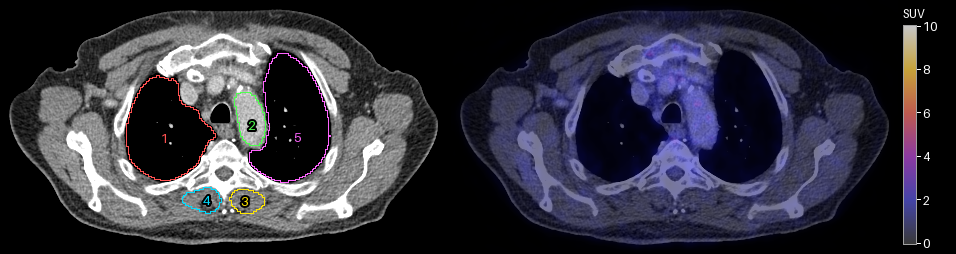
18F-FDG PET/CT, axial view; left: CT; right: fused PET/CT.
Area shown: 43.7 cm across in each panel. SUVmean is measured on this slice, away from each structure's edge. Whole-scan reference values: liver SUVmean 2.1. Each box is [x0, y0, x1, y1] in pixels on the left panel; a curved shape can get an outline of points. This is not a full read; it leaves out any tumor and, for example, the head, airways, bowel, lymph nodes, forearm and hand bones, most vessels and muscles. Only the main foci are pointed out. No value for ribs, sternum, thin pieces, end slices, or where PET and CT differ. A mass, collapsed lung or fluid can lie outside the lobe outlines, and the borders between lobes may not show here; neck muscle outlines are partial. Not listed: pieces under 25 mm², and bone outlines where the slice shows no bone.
Thoracic level.
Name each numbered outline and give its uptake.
1: right upper lobe, SUVmean 0.4, well below the liver
2: aorta, SUVmean 1.9, similar to the liver
3: left deep back muscles, SUVmean 0.7
4: right deep back muscles, SUVmean 0.7
5: left upper lobe, SUVmean 0.4, well below the liver
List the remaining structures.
Right clavicle: [187, 68, 203, 81]
Left scapula: outline 375,139 382,143 382,149 368,159 364,177 347,194 352,207 349,216 338,217 332,209 300,213 304,204 326,204 338,198 362,174 363,149; SUVmean 0.9
Right scapula: outline 71,131 81,131 86,135 97,172 116,189 138,197 145,209 143,214 137,204 118,196 108,185 98,190 100,210 88,205 93,196 92,187 81,154 67,144; SUVmean 0.8
Sternum: [193, 33, 251, 66]
Vertebrae (parts of two levels): [208, 140, 241, 159] and [188, 163, 259, 196]; SUVmean 1.3
Right ribs: [157, 57, 176, 76] and [114, 89, 131, 136] and outline 204,156 207,157 205,168 186,185 169,189 167,193 154,194 146,191 148,186 168,183 185,176 199,165 and [120, 160, 134, 179]
Left ribs: outline 303,55 312,61 321,73 335,101 335,114 329,111 319,83 and [323, 149, 336, 171] and outline 243,157 256,172 271,181 282,184 315,183 315,186 304,194 286,194 273,185 262,185 244,171 241,164